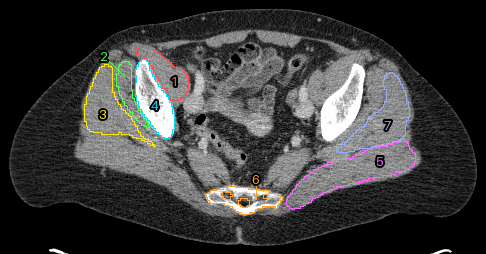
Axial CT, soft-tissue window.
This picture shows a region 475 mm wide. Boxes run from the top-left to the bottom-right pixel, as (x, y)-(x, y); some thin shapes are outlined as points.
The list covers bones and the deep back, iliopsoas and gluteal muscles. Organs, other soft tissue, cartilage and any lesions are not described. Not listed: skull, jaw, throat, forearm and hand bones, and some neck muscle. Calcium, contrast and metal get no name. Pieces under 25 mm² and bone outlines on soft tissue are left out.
Pelvic level.
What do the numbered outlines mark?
1: right iliopsoas
2: right gluteus minimus
3: right gluteus medius
4: right ilium
5: left gluteus maximus
6: sacrum
7: left gluteus medius
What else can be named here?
Left ilium: (321, 64)-(365, 140)
Right gluteus maximus: outline (89, 132) (117, 136) (138, 149) (165, 156) (191, 176) (205, 198) (205, 208) (196, 208) (168, 186) (151, 178) (87, 157) (82, 151) (82, 141)
Left gluteus minimus: outline (373, 70) (383, 75) (379, 105) (360, 128) (349, 132) (363, 109) (367, 79)
Left iliopsoas: (307, 52)-(363, 101)